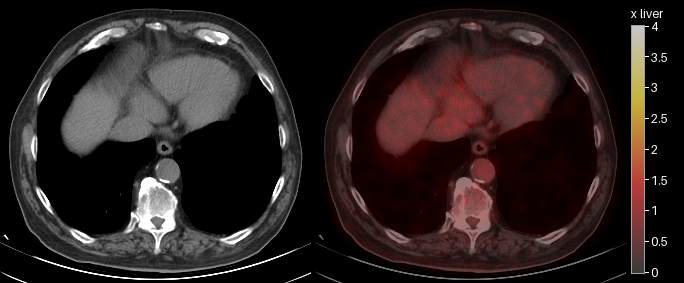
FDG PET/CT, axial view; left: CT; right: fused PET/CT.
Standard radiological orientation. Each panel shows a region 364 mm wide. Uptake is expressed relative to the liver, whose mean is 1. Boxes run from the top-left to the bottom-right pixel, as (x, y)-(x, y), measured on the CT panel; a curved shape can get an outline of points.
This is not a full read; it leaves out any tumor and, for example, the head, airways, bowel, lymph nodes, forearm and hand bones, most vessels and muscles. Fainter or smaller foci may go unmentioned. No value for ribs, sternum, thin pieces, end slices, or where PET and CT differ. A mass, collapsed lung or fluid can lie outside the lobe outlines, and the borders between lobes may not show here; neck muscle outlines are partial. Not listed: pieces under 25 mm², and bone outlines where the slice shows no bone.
Lower chest and upper abdomen.
Liver at (68, 90)-(118, 142). Lower lobe of the left lung, (174, 115)-(280, 232), about 0.2 x liver. Lower lobe of the right lung (37, 95)-(155, 232): about 0.2 x liver. The middle lobe of the right lung is at outline (102, 47) (107, 49) (93, 63) (87, 76) (73, 93) (51, 100) (44, 99) (53, 79) (66, 65) (79, 56), about 0.2 x liver. Upper lobe of the left lung, (235, 77)-(275, 121), about 0.2 x liver. Heart muscle, (182, 71)-(240, 128), about 0.6 x liver. The right atrium is at (132, 91)-(156, 116). Right ventricle (150, 56)-(227, 101): about 0.6 x liver. Aorta (156, 159)-(180, 182): about 0.8 x liver. IVC (112, 117)-(152, 140): about 0.8 x liver. The left paraspinal muscles are at (162, 234)-(206, 254), about 0.3 x liver. The right paraspinal muscles are at (106, 234)-(153, 253), about 0.3 x liver. Vertebrae (parts of two levels), (137, 183)-(175, 227) and (143, 226)-(173, 250), about 0.7 x liver. The right ribs are at (37, 80)-(49, 102) and (32, 136)-(36, 158) and (36, 188)-(52, 213) and (125, 212)-(138, 231) and (70, 230)-(93, 242). Left ribs: (259, 74)-(273, 93) and (279, 126)-(284, 147) and (272, 177)-(283, 201) and (220, 228)-(251, 243).